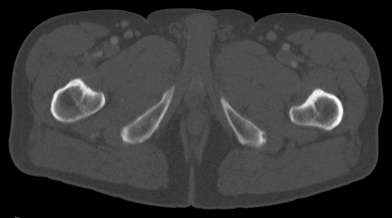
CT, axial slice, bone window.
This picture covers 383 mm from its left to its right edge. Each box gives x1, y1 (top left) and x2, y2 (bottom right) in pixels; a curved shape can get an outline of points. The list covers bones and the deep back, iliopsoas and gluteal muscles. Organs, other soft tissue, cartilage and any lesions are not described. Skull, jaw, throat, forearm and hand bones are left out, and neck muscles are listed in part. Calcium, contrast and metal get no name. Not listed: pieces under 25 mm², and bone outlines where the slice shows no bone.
Pelvic level.
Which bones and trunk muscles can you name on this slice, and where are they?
[{"structure": "left inferior pubic (ischiopubic) ramus and ischium", "location": "x1=220 y1=96 x2=266 y2=147"}, {"structure": "right inferior pubic (ischiopubic) ramus and ischium", "location": "outline 173,85 169,106 149,138 141,143 123,143 122,127 158,103"}, {"structure": "left femur", "location": "x1=289 y1=88 x2=343 y2=130"}, {"structure": "right femur", "location": "x1=50 y1=78 x2=104 y2=123"}, {"structure": "left gluteus maximus", "location": "x1=220 y1=140 x2=353 y2=192"}, {"structure": "right gluteus maximus", "location": "x1=34 y1=131 x2=164 y2=186"}, {"structure": "right iliopsoas", "location": "x1=80 y1=67 x2=93 y2=79"}]